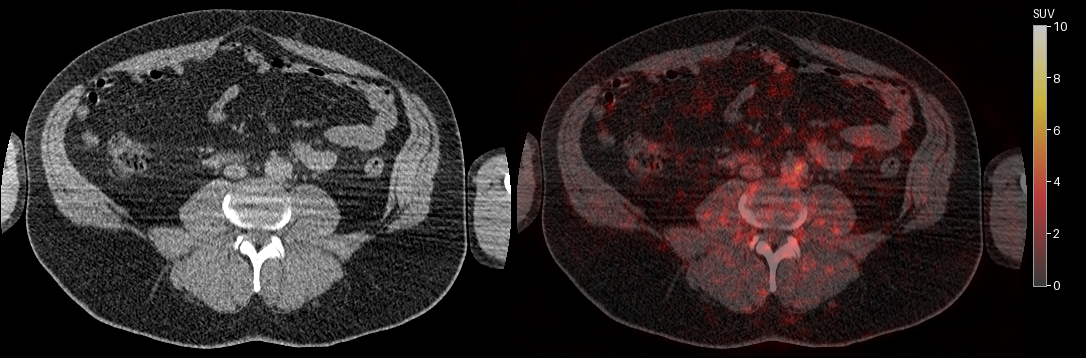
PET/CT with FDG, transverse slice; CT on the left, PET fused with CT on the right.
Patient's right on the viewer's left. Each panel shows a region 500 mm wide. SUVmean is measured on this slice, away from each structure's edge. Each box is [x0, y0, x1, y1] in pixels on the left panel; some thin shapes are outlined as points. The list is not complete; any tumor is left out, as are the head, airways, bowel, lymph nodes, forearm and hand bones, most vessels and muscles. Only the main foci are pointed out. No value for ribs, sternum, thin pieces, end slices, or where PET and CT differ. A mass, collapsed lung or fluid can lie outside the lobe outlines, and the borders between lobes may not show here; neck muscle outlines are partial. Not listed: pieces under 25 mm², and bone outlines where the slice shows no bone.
The slice passes through the abdomen.
Aorta, [264, 157, 291, 181], SUVmean about 2.6. Inferior vena cava, [224, 163, 247, 178], SUVmean about 1.9. Left deep back muscles [264, 248, 337, 307]: SUVmean about 0.9. Right deep back muscles [175, 252, 250, 308]: SUVmean about 0.8. Left psoas [292, 185, 336, 236]: SUVmean about 1.3. Right psoas, [181, 180, 227, 238], SUVmean about 1.5. Vertebrae (parts of two levels), [224, 197, 239, 224] and [277, 211, 290, 227] and [234, 235, 242, 248] and [272, 235, 283, 254] and outline 244,242 250,243 257,254 269,245 273,245 279,254 260,263 257,290 254,288 254,265 249,255 240,250 241,243, SUVmean about 1.6.